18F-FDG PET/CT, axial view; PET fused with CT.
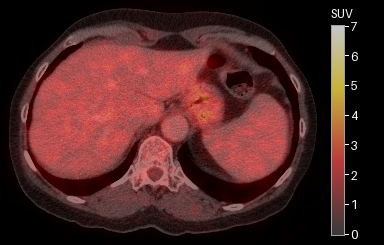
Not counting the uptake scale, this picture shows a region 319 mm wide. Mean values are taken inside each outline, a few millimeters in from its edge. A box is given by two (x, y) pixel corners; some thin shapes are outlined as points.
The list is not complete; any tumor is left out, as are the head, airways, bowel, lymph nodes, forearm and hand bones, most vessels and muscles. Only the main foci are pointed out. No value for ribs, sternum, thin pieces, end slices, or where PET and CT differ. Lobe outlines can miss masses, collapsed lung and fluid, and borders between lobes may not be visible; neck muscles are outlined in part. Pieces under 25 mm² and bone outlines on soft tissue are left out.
Level of the lung bases and upper abdomen.
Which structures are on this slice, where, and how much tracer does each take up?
Liver, (30, 43)-(209, 176), mean SUV 2.1. Lower lobe of the left lung outline (273, 65) (283, 68) (297, 94) (298, 136) (291, 162) (275, 182) (254, 198) (247, 201) (215, 198) (185, 175) (178, 158) (179, 149) (183, 146) (189, 161) (202, 173) (235, 185) (258, 182) (278, 171) (292, 152) (295, 116) (287, 89) (278, 74) (268, 67): mean SUV 0.5. The lower lobe of the right lung is at outline (133, 148) (134, 156) (120, 178) (84, 195) (73, 195) (59, 189) (42, 175) (38, 167) (58, 179) (95, 179) (123, 165) and (44, 46)-(77, 76). Upper lobe of the left lung at (252, 48)-(280, 65). Spleen (204, 94)-(287, 179): mean SUV 1.9. The stomach with its contents is at (181, 82)-(223, 128), mean SUV 2.6. Aorta (161, 116)-(187, 141): mean SUV 1.7. The IVC is at (128, 109)-(144, 127). The left paraspinal muscles are at (158, 190)-(214, 218), mean SUV 0.8. Right paraspinal muscles (93, 186)-(149, 213): mean SUV 0.8. The vertebra is at (131, 136)-(181, 190), mean SUV 1.7. Right ribs: (64, 36)-(75, 45) and (36, 63)-(47, 79) and (21, 103)-(27, 121) and (24, 151)-(35, 170) and (111, 166)-(134, 185) and (67, 196)-(84, 202). The left ribs are at (290, 74)-(300, 92) and (299, 119)-(304, 136) and (175, 167)-(197, 189) and (275, 168)-(291, 185) and (224, 205)-(243, 210).